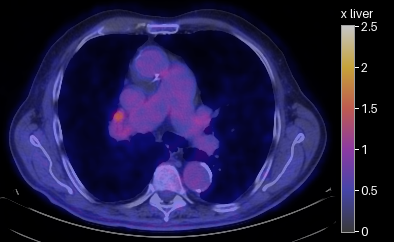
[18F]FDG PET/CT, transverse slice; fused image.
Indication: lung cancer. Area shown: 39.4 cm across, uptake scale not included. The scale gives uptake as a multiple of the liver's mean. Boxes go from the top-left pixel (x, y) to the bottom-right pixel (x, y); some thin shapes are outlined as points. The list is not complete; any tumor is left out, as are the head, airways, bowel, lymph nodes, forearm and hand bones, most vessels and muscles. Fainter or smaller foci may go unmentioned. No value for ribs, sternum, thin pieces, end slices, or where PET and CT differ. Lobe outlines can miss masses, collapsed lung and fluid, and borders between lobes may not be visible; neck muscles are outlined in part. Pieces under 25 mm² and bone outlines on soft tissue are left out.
Chest.
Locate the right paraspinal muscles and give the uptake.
At (131, 206) to (161, 219); about 0.4 x liver.
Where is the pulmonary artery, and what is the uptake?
At (123, 67) to (217, 150); about 0.7 x liver.
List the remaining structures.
Lower lobe of the left lung: (185, 140) to (269, 202); about 0.2 x liver
Vertebrae (parts of two levels): (153, 166) to (182, 193) and (151, 194) to (160, 201) and (173, 196) to (181, 201) and outline (150, 200) (162, 205) (171, 205) (181, 200) (185, 204) (176, 207) (166, 216) (160, 209) (150, 204)
Upper lobe of the right lung: (58, 35) to (146, 148); about 0.2 x liver
Right scapula: outline (31, 136) (34, 136) (38, 140) (47, 153) (51, 161) (51, 171) (53, 175) (60, 182) (68, 186) (72, 191) (71, 193) (52, 176) (49, 170) (50, 163) (47, 156) (41, 148) (30, 141)
Aorta: (134, 49) to (167, 80) and (184, 160) to (211, 190); about 0.7 x liver
Left paraspinal muscles: (172, 208) to (205, 220); about 0.4 x liver
Left ribs: (243, 40) to (273, 80) and (273, 112) to (279, 142) and (252, 162) to (270, 192) and (181, 190) to (191, 202) and (213, 204) to (236, 211)
Sternum: (147, 24) to (178, 34)
Lower lobe of the right lung: (67, 144) to (167, 200); about 0.3 x liver
Right ribs: (75, 30) to (102, 51) and (53, 74) to (61, 101) and (53, 119) to (62, 145) and outline (64, 161) (69, 163) (91, 201) (74, 185) (66, 171) and (123, 186) to (152, 208)
Left scapula: outline (299, 134) (303, 135) (303, 139) (294, 145) (292, 157) (284, 171) (274, 183) (265, 190) (262, 190) (265, 185) (272, 182) (282, 171) (290, 157) (293, 141)
Middle lobe of the right lung: (65, 110) to (93, 140)
Upper lobe of the left lung: (157, 31) to (274, 144); about 0.2 x liver
There is a focus of increased uptake in the chest, right of the midline, next to the upper lobe of the right lung (up to 1.5 x liver), at (116, 113) to (121, 119).